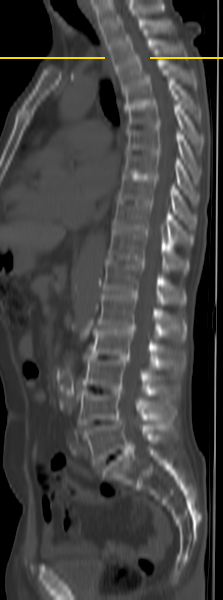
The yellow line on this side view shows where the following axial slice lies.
The line runs through the body of T3.
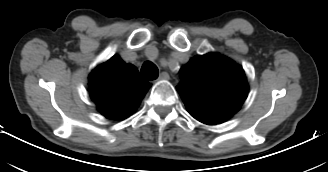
CT, axial slice, soft-tissue window.
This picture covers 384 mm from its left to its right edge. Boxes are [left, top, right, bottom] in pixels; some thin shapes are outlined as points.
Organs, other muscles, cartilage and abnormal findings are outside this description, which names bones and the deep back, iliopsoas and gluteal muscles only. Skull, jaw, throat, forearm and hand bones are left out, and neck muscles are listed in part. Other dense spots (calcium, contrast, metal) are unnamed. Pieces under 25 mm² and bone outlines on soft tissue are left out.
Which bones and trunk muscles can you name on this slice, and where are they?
| Structure | Location |
|---|---|
| T3 vertebra | [149, 80, 177, 104] and [152, 117, 170, 132] |
| part of T4 | [166, 109, 191, 130] and [132, 109, 157, 127] |
| left 1st rib | [198, 42, 213, 54] |
| left 2nd rib | [243, 62, 253, 79] |
| left 3rd rib | [245, 91, 254, 108] |
| left 4th rib | outline 178,105 204,125 220,125 232,120 236,120 236,123 231,128 222,131 213,131 199,124 192,126 178,111 |
| right 1st rib | [90, 47, 114, 68] |
| right 2nd rib | [78, 85, 89, 103] |
| right 3rd rib | [92, 114, 105, 123] |
| right 4th rib | [113, 106, 146, 129] |
| left clavicle | [170, 31, 191, 51] |
| right clavicle | [126, 29, 148, 48] |
| left scapula | outline 281,89 284,89 284,94 275,100 271,112 256,125 257,133 264,138 261,142 251,143 244,136 238,135 210,145 222,134 253,125 270,109 272,91 |
| right scapula | outline 41,79 54,83 55,102 66,115 102,128 110,136 79,125 73,125 67,136 55,134 62,118 52,104 50,93 39,84 |
| left deep back muscles | [165, 126, 189, 143] |
| right deep back muscles | [130, 124, 155, 142] |